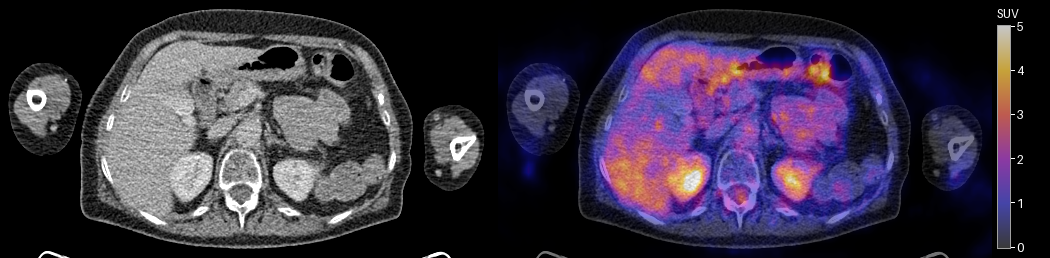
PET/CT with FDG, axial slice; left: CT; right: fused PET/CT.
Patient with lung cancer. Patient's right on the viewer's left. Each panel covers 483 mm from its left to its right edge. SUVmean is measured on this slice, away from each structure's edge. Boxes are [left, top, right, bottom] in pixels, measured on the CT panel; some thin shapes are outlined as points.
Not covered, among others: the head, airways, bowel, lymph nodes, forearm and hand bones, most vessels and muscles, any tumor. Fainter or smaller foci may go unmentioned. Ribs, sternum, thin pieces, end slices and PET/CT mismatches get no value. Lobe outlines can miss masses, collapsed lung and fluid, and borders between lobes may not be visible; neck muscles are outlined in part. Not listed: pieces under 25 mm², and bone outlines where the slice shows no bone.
Abdominal level.
[{"structure": "left adrenal gland", "location": "[266, 133, 285, 144]"}, {"structure": "gallbladder", "location": "[169, 85, 193, 114]"}, {"structure": "left kidney", "location": "[272, 158, 319, 200]", "uptake": "SUVmean about 3.1"}, {"structure": "right kidney", "location": "[169, 153, 213, 201]", "uptake": "SUVmean about 3.8"}, {"structure": "liver", "location": "[108, 41, 261, 215]", "uptake": "SUVmean about 2.2"}, {"structure": "pancreas", "location": "[222, 79, 256, 111]", "uptake": "SUVmean about 1.8"}, {"structure": "stomach", "location": "[206, 44, 305, 84]", "uptake": "SUVmean about 2.0; in or next to it: peak SUV 4.5 in this picture"}, {"structure": "aorta", "location": "[235, 116, 261, 144]", "uptake": "SUVmean about 1.9"}, {"structure": "inferior vena cava", "location": "[208, 118, 231, 138]", "uptake": "SUVmean about 1.4"}, {"structure": "portal and splenic vein", "location": "[239, 88, 261, 106]"}, {"structure": "left deep back muscles", "location": "[248, 207, 311, 235]", "uptake": "SUVmean about 0.7"}, {"structure": "right deep back muscles", "location": "[182, 210, 236, 235]", "uptake": "SUVmean about 0.5"}, {"structure": "left humerus", "location": "[450, 135, 475, 160]", "uptake": "SUVmean about 0.3"}, {"structure": "right humerus", "location": "[27, 90, 46, 110]", "uptake": "SUVmean about 0.4"}, {"structure": "vertebrae (parts of two levels)", "location": "[220, 148, 261, 204] and [228, 201, 254, 226]", "uptake": "SUVmean about 1.1"}, {"structure": "right ribs", "location": "[122, 85, 128, 100] and [108, 115, 113, 127] and [102, 158, 111, 180] and [192, 207, 205, 215] and [140, 212, 164, 223]"}, {"structure": "left ribs", "location": "[383, 112, 388, 123] and [389, 152, 395, 167] and [280, 209, 299, 214] and [331, 210, 351, 221]"}]
On PET there is increased uptake at [288, 175, 300, 186], in or next to the left kidney (peak SUV 4.7 in this picture). Increased uptake in or close to the right kidney lies at [183, 169, 202, 191]; peak over SUV 5, where the scale ends.
Further areas of uptake in the abdomen or pelvis: [322, 70, 330, 79]; peak SUV 4.6 in this picture.